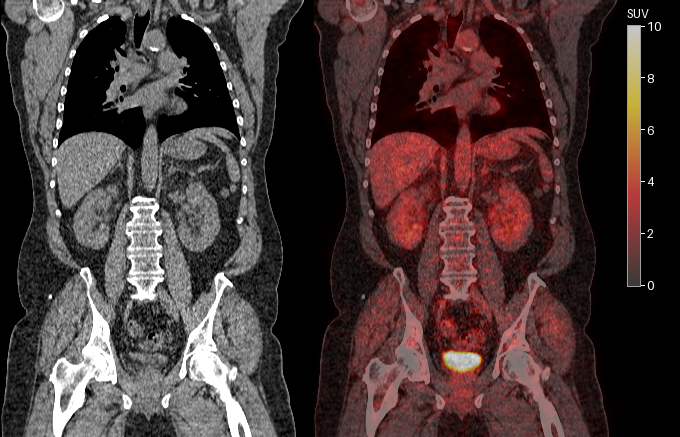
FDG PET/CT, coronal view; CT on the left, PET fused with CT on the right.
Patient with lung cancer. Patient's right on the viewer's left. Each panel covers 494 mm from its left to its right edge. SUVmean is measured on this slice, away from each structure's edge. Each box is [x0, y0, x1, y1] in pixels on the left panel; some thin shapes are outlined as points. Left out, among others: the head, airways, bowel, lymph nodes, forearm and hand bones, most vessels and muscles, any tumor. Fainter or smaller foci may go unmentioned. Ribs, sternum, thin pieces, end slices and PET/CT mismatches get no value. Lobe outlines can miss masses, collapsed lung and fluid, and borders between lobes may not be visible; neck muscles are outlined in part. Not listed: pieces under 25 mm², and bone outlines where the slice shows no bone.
The plane lies in the middle of the trunk.
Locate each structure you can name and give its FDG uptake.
Anatomy and uptake:
Left adrenal gland: [168, 161, 179, 173]
Right adrenal gland: [112, 156, 123, 172]
Urinary bladder: [131, 353, 167, 365]; peak above SUV 10, the top of the scale
Left kidney: [178, 182, 219, 250]; SUVmean 2.6, similar to the liver
Right kidney: [73, 186, 117, 248]; SUVmean 2.8, similar to the liver
Liver: [56, 133, 125, 207]; SUVmean 2.7
Left lower lobe: [157, 107, 239, 142]; SUVmean 0.7, well below the liver
Right lower lobe: [58, 96, 143, 147]; SUVmean 0.8, well below the liver
Right middle lobe: [84, 88, 106, 97] and [65, 99, 74, 104]
Left upper lobe: [166, 19, 231, 108]; SUVmean 0.7, well below the liver
Right upper lobe: [65, 17, 125, 98]; SUVmean 0.7, well below the liver
Spleen: outline 202,128 215,129 217,131 213,133 215,138 228,148 229,155 234,158 238,167 239,177 237,181 230,179 226,166 227,154 221,151 215,143 201,138 193,138 192,136 183,136 192,129; SUVmean 2.1, below the liver
Stomach: [164, 137, 205, 158]; SUVmean 2.7; within 1 cm of its outline or inside it: peak SUV 4.2 in this picture
Left atrium: [135, 84, 164, 106]; SUVmean 1.7, below the liver
Aorta: [141, 126, 156, 190] and [144, 32, 165, 48]; SUVmean 2.7, similar to the liver
Left iliac vein: outline 159,285 175,304 178,315 177,320 173,318 169,309 161,301 157,293; SUVmean 2.2, below the liver
Portal and splenic vein: [197, 165, 205, 172]
Pulmonary artery: [115, 64, 145, 87] and [158, 53, 175, 70]; SUVmean 1.9, below the liver
Left gluteus medius: [222, 287, 259, 355]; SUVmean 1.6
Right gluteus medius: [40, 274, 83, 367]; SUVmean 1.4
Left gluteus minimus: [212, 311, 234, 359]; SUVmean 0.9
Right gluteus minimus: outline 87,311 91,315 89,337 79,352 69,357 63,357 63,354 70,348 77,337 82,327 83,317; SUVmean 1.1
Left iliopsoas: outline 163,212 165,212 170,221 172,232 175,234 177,245 187,268 189,305 193,306 197,296 204,291 213,291 214,293 214,297 201,317 200,322 192,329 188,329 183,322 180,309 177,307 166,284 167,272 163,260 163,223 161,220; SUVmean 1.3
Right iliopsoas: [92, 210, 126, 318]; SUVmean 1.2
Left ilium and acetabulum: outline 218,272 222,272 224,277 231,283 231,286 225,287 215,306 211,324 211,338 215,345 214,353 199,353 191,361 188,361 184,366 185,374 180,378 179,373 183,361 183,353 188,344 188,336 193,328 201,322 202,317 215,297 215,278; SUVmean 1.6
Left inferior pubic (ischiopubic) ramus: [161, 394, 170, 408]
Right ilium and acetabulum: outline 84,266 87,266 89,270 91,293 95,307 106,321 107,329 109,330 107,342 114,360 114,383 109,380 99,380 98,375 104,370 102,360 93,353 85,355 83,352 93,329 93,313 84,279 80,275 80,270; SUVmean 1.6
Right inferior pubic (ischiopubic) ramus and ischium: [123, 394, 130, 408]
Right clavicle: [92, 0, 100, 3]
Left femur: outline 199,351 212,351 217,354 221,363 225,364 228,369 235,368 233,380 227,378 226,385 231,397 237,401 243,413 250,436 232,436 227,419 226,405 219,392 210,383 203,380 194,380 191,376 189,370 190,360 193,354; SUVmean 0.9
Right femur: [50, 351, 106, 436]; SUVmean 1.1
Right humerus: [33, 0, 63, 22]; SUVmean 1.2
Right scapula: [71, 0, 75, 3]
Vertebrae (parts of five levels): [134, 197, 150, 200] and [127, 206, 158, 224] and [127, 231, 160, 248] and [129, 253, 162, 273] and [129, 278, 161, 297]; SUVmean 1.8
Right ribs: [98, 15, 107, 22] and [80, 30, 86, 37] and [69, 51, 75, 57] and [65, 68, 69, 76] and [61, 86, 65, 95] and [58, 103, 62, 112] and [56, 120, 61, 128] and [53, 139, 57, 147] and [51, 158, 55, 166] and [51, 180, 53, 187] and [56, 210, 60, 215]
Left ribs: [182, 15, 192, 22] and [204, 28, 209, 33] and [214, 43, 218, 50] and [220, 62, 225, 70] and [227, 83, 231, 89] and [232, 99, 238, 108] and [237, 116, 242, 125] and [241, 137, 245, 145] and [241, 159, 245, 164] and [243, 186, 246, 192] and [237, 216, 242, 222]
Increased uptake in or close to the left kidney lies at [186, 216, 192, 218], [191, 225, 196, 230] and [201, 227, 204, 228]; brightest of these: peak SUV 4.7 in this picture. Increased uptake in or close to the right kidney lies at [90, 225, 99, 239] and [98, 225, 104, 228]; highest among them: peak SUV 4.6 in this picture.